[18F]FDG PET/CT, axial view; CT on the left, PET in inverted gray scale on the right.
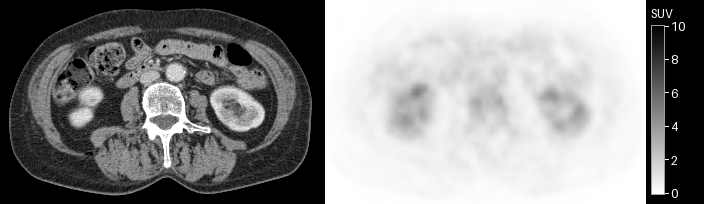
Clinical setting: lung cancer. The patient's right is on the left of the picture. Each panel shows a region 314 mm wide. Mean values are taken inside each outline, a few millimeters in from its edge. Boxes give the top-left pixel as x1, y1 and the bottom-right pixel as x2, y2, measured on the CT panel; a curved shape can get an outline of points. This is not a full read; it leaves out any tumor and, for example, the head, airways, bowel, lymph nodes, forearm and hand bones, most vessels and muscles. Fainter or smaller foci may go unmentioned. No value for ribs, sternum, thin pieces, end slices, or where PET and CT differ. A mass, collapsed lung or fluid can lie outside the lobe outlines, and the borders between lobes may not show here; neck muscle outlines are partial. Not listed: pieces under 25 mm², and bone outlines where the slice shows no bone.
The slice passes through the abdomen.
Left kidney at x1=209 y1=86 x2=263 y2=131. Right kidney: x1=67 y1=86 x2=103 y2=128. Aorta, x1=166 y1=63 x2=185 y2=82, SUVmean 1.8. Inferior vena cava at x1=140 y1=71 x2=159 y2=83. Left deep back muscles x1=174 y1=137 x2=231 y2=177: SUVmean 0.6. Right deep back muscles, x1=98 y1=138 x2=160 y2=179, SUVmean 0.6. Left psoas, x1=191 y1=91 x2=205 y2=120, SUVmean 0.6. Right psoas, x1=121 y1=89 x2=139 y2=120, SUVmean 0.8. Vertebra outline 160,83 179,89 187,120 210,129 191,133 183,128 175,131 168,140 170,165 166,167 160,135 149,137 149,132 143,128 147,117 143,106 144,92: SUVmean 2.5.
On PET there is increased uptake at x1=87 y1=88 x2=97 y2=96, in or next to the right kidney (peak SUV 4.9 in this picture).